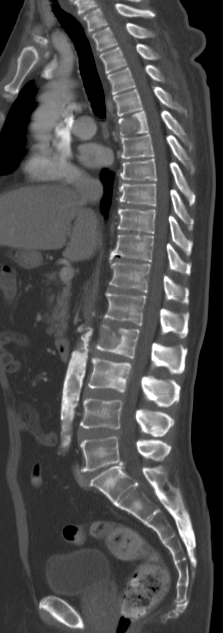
CT, curved sagittal reformat along the spine, bone window.
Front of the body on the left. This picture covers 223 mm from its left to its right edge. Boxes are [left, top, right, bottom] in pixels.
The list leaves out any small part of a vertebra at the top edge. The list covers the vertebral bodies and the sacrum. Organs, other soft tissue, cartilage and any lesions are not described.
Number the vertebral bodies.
Vertebral bodies, top to bottom:
- C7: [78, 0, 91, 10] (cut by the top edge)
- T1: [85, 10, 105, 29]
- T2: [95, 29, 114, 50]
- T3: [102, 49, 124, 70]
- T4: [110, 70, 133, 92]
- T5: [114, 91, 141, 113]
- T6: [120, 113, 147, 134]
- T7: [123, 135, 153, 157]
- T8: [123, 160, 155, 179]
- T9: [122, 184, 155, 205]
- T10: [119, 209, 155, 232]
- T11: [115, 236, 153, 258]
- T12: [112, 263, 148, 290]
- L1: [108, 294, 145, 323]
- L2: [98, 326, 138, 356]
- L3: [90, 359, 129, 391]
- L4: [82, 399, 121, 428]
- L5: [82, 437, 118, 470]
- Sacrum and coccyx: [90, 462, 195, 619]